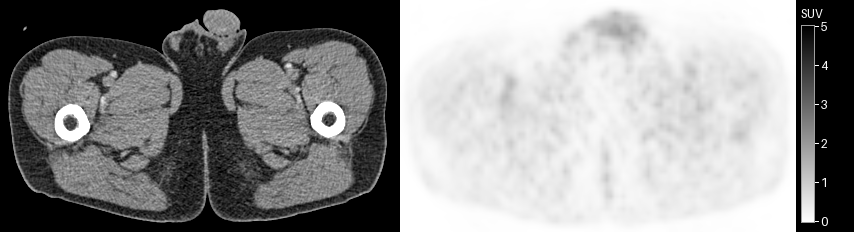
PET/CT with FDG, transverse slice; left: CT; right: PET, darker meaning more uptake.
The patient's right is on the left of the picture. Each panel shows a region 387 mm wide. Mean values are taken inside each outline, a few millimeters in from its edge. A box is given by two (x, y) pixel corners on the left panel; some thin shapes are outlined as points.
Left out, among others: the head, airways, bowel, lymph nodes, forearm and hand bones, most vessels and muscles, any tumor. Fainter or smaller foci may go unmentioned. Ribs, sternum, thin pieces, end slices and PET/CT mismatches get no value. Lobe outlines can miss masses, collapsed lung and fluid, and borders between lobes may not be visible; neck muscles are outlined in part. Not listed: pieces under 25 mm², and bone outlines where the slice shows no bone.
Upper thighs.
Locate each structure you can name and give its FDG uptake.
Outlined structures:
Left gluteus maximus: (264, 145)-(348, 203); SUVmean 0.4
Right gluteus maximus: (55, 152)-(160, 206); SUVmean 0.4
Left femur: (311, 101)-(344, 137); SUVmean 0.5
Right femur: (55, 104)-(89, 141); SUVmean 0.5